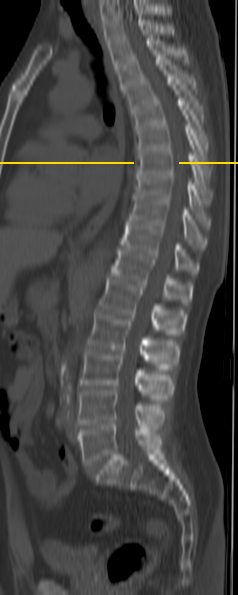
The yellow line on this side view shows where the following axial slice lies.
Level: T8.
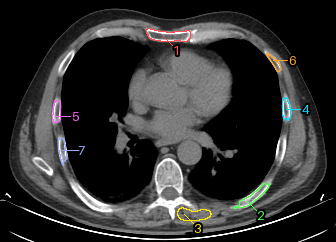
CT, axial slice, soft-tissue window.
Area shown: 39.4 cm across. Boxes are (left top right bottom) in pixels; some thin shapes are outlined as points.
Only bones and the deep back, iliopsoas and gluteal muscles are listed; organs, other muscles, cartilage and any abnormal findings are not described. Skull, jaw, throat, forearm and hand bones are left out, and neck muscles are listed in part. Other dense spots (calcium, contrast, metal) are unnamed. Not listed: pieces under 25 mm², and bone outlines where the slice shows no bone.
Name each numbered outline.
1: sternum
2: left 8th rib
3: left deep back muscles
4: left 6th rib
5: right 6th rib
6: left 5th rib
7: right 7th rib
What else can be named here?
Part of T7: (169 208 174 217)
T8 vertebra: (155 158 182 192) and (145 198 194 211)
Left 7th rib: (276 138 285 161)
Right 5th rib: (59 51 73 73)
Right 8th rib: outline 76,185 94,200 110,206 111,211 101,211 90,207 73,189
Right scapula: (34 157 52 174)
Right deep back muscles: (127 207 167 222)